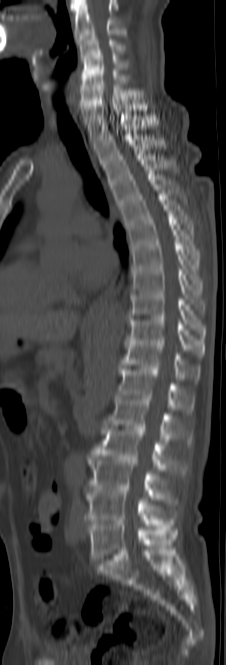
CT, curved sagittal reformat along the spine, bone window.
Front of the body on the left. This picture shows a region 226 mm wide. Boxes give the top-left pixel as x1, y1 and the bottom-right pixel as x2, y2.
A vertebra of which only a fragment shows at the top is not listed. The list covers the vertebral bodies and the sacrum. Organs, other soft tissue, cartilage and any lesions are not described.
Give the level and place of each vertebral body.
Vertebral levels from the top down:
- C2: x1=75 y1=0 x2=95 y2=39 (cut by the top edge)
- C3: x1=80 y1=40 x2=99 y2=56
- C4: x1=84 y1=55 x2=102 y2=69
- C5: x1=82 y1=70 x2=102 y2=89
- C6: x1=81 y1=85 x2=102 y2=104
- C7: x1=82 y1=103 x2=103 y2=120
- T1: x1=89 y1=123 x2=108 y2=139
- T2: x1=96 y1=140 x2=116 y2=160
- T3: x1=105 y1=159 x2=128 y2=181
- T4: x1=112 y1=180 x2=138 y2=204
- T5: x1=122 y1=200 x2=148 y2=224
- T6: x1=128 y1=220 x2=157 y2=244
- T7: x1=132 y1=245 x2=162 y2=269
- T8: x1=133 y1=273 x2=164 y2=291
- T9: x1=132 y1=295 x2=164 y2=319
- T10: x1=130 y1=320 x2=163 y2=344
- T11: x1=125 y1=349 x2=158 y2=369
- T12: x1=121 y1=370 x2=155 y2=396
- L1: x1=112 y1=400 x2=148 y2=429
- L2: x1=101 y1=430 x2=141 y2=459
- L3: x1=94 y1=460 x2=132 y2=489
- L4: x1=90 y1=490 x2=125 y2=519
- L5: x1=90 y1=523 x2=123 y2=556
- Sacrum and coccyx: x1=98 y1=545 x2=203 y2=654